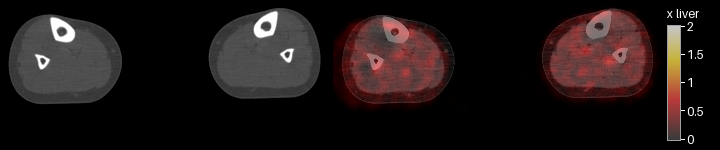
FDG PET/CT, transverse slice (bone window); CT on the left, PET fused with CT on the right.
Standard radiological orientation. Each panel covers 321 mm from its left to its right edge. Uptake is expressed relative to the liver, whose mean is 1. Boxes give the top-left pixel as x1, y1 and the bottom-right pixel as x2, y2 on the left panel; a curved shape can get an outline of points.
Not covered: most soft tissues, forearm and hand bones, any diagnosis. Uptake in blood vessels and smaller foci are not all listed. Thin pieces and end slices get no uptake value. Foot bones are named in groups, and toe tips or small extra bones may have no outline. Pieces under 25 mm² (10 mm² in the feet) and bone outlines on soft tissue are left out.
Lower legs.
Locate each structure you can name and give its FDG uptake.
On this slice:
Left fibula: x1=280 y1=47 x2=293 y2=62
Right fibula: x1=35 y1=53 x2=49 y2=69
Left tibia: x1=253 y1=10 x2=278 y2=39; mean uptake 0.1 times the liver's
Right tibia: x1=49 y1=16 x2=75 y2=43; mean uptake 0.4 times the liver's